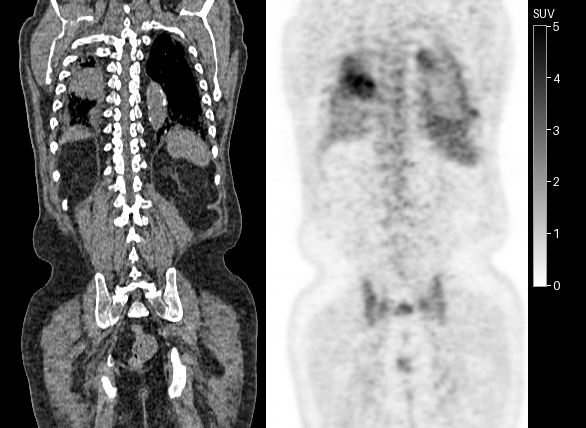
PET/CT with FDG, coronal reformat; CT on the left, PET in inverted gray scale on the right.
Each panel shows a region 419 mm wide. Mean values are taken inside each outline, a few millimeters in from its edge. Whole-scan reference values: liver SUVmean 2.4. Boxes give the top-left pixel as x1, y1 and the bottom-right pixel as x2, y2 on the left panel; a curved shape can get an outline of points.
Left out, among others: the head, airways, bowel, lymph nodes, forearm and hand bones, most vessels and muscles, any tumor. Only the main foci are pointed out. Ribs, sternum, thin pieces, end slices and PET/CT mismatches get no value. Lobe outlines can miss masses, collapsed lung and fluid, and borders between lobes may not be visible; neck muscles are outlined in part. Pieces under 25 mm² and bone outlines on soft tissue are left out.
The plane lies in the back part of the trunk.
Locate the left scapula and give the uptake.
Outline 205,0 213,0 209,8 209,10 208,10 206,13 206,22 207,23 207,25 209,26 210,33 213,39 213,44 214,45 214,50 215,51 215,59 216,60 216,72 215,73 215,76 216,77 216,80 217,81 217,83 218,84 218,87 219,88 219,91 220,92 220,95 217,99 217,100 214,100 214,98 213,97 213,92 214,91 214,81 213,79 214,78 214,73 215,72 215,69 216,68 216,66 215,65 215,60 214,59 214,54 213,53 213,47 212,46 212,41 210,37 210,34 208,33 208,30 207,28 205,27 202,19 200,18 199,16 188,16 187,14 182,14 181,12 182,9 184,9 185,11 198,11 199,9 203,7 205,3; SUVmean about 1.0.
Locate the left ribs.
Outline 152,21 154,23 160,24 164,28 177,28 184,37 181,37 178,33 174,33 173,31 169,31 168,29 164,29 163,27 157,27 156,29 154,27 149,27 149,23 151,23 and x1=142 y1=36 x2=149 y2=44 and x1=189 y1=47 x2=196 y2=55 and x1=136 y1=49 x2=142 y2=59 and x1=135 y1=60 x2=139 y2=74 and x1=195 y1=64 x2=201 y2=72 and x1=135 y1=77 x2=138 y2=89 and x1=200 y1=81 x2=206 y2=89 and x1=135 y1=92 x2=139 y2=104 and x1=202 y1=96 x2=209 y2=104 and x1=135 y1=107 x2=140 y2=117 and x1=206 y1=111 x2=213 y2=121 and x1=136 y1=122 x2=142 y2=132 and x1=209 y1=126 x2=215 y2=138 and x1=140 y1=139 x2=143 y2=147 and x1=212 y1=146 x2=217 y2=157 and x1=141 y1=161 x2=145 y2=166 and x1=214 y1=175 x2=218 y2=183.
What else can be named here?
Right ischium: x1=101 y1=375 x2=115 y2=397; SUVmean about 1.2
Right deep back muscles: x1=80 y1=206 x2=128 y2=286 and x1=104 y1=6 x2=123 y2=37; SUVmean about 0.8
Left ilium: x1=163 y1=267 x2=182 y2=320; SUVmean about 2.1
Vertebrae (parts of 18 levels): x1=124 y1=6 x2=128 y2=12 and x1=124 y1=19 x2=128 y2=25 and x1=141 y1=23 x2=147 y2=29 and x1=121 y1=28 x2=135 y2=38 and x1=106 y1=36 x2=123 y2=50 and x1=129 y1=38 x2=140 y2=46 and x1=110 y1=49 x2=121 y2=59 and x1=131 y1=49 x2=135 y2=59 and x1=117 y1=64 x2=120 y2=74 and x1=129 y1=66 x2=134 y2=78 and x1=116 y1=81 x2=120 y2=89 and x1=129 y1=81 x2=134 y2=93 and x1=115 y1=96 x2=119 y2=104 and x1=129 y1=96 x2=133 y2=106 and x1=115 y1=109 x2=119 y2=119 and x1=129 y1=111 x2=133 y2=119 and x1=112 y1=124 x2=120 y2=142 and x1=130 y1=124 x2=135 y2=136 and x1=112 y1=139 x2=121 y2=160 and x1=130 y1=139 x2=138 y2=153 and x1=132 y1=154 x2=139 y2=170 and x1=115 y1=156 x2=123 y2=172 and x1=108 y1=176 x2=123 y2=192 and x1=133 y1=176 x2=140 y2=190 and x1=113 y1=193 x2=150 y2=224 and x1=143 y1=216 x2=147 y2=224 and x1=115 y1=218 x2=119 y2=224 and x1=127 y1=227 x2=139 y2=241 and x1=129 y1=248 x2=137 y2=262 and x1=129 y1=267 x2=140 y2=279 and x1=117 y1=282 x2=152 y2=294; SUVmean about 1.8
Right scapula: outline 51,0 55,0 59,16 62,19 74,21 80,17 81,19 82,17 90,17 92,20 64,23 63,33 58,38 57,44 53,45 50,58 50,80 47,83 46,73 53,38 62,31 62,21 52,7
Left gluteus maximus: x1=202 y1=293 x2=240 y2=427; SUVmean about 0.7
Right gluteus medius: x1=82 y1=278 x2=95 y2=324; SUVmean about 0.7
Right gluteus maximus: x1=42 y1=297 x2=87 y2=427; SUVmean about 0.7
Spleen: x1=167 y1=131 x2=210 y2=166; SUVmean about 2.5, similar to the liver
Left deep back muscles: x1=140 y1=212 x2=172 y2=275 and x1=130 y1=0 x2=149 y2=31; SUVmean about 0.8
Right hip bone: x1=107 y1=357 x2=111 y2=365
Right ilium: x1=94 y1=272 x2=109 y2=328; SUVmean about 2.3
Left gluteus medius: x1=177 y1=270 x2=199 y2=329; SUVmean about 0.8
Liver: x1=62 y1=130 x2=88 y2=140
Right ribs: outline 101,34 104,36 104,38 101,40 83,42 75,48 71,48 77,39 100,36 and x1=96 y1=49 x2=110 y2=55 and x1=63 y1=56 x2=75 y2=65 and x1=107 y1=62 x2=115 y2=72 and x1=59 y1=71 x2=68 y2=80 and x1=108 y1=75 x2=115 y2=87 and x1=55 y1=84 x2=64 y2=95 and x1=107 y1=92 x2=114 y2=102 and x1=53 y1=101 x2=61 y2=112 and x1=104 y1=107 x2=112 y2=115 and x1=51 y1=118 x2=56 y2=129 and x1=104 y1=124 x2=111 y2=132 and x1=51 y1=143 x2=56 y2=153 and x1=105 y1=143 x2=111 y2=149 and x1=104 y1=167 x2=111 y2=174 and x1=53 y1=171 x2=58 y2=179 and x1=62 y1=199 x2=67 y2=209
Right upper lobe: x1=82 y1=56 x2=93 y2=61
Sacrum: x1=145 y1=289 x2=167 y2=318 and x1=108 y1=295 x2=126 y2=324 and x1=127 y1=302 x2=147 y2=316; SUVmean about 2.3
Left upper lobe: x1=172 y1=39 x2=187 y2=57
Aorta: x1=146 y1=81 x2=166 y2=129; SUVmean about 2.1, similar to the liver
Left hip bone: x1=168 y1=347 x2=184 y2=397; SUVmean about 1.0
A focus of increased uptake lies in the chest, right of the midline, at x1=75 y1=66 x2=108 y2=97; peak over SUV 5, where the scale ends. Focal uptake in the left lung field, at x1=151 y1=53 x2=160 y2=61: peak SUV 3.6 in this picture. A focus of increased uptake lies in the left lung field, at x1=160 y1=64 x2=164 y2=67; peak SUV 3.5 in this picture. There is a focus of increased uptake at the edge of the right upper lobe (peak SUV 3.3 in this picture), at x1=80 y1=58 x2=87 y2=63.